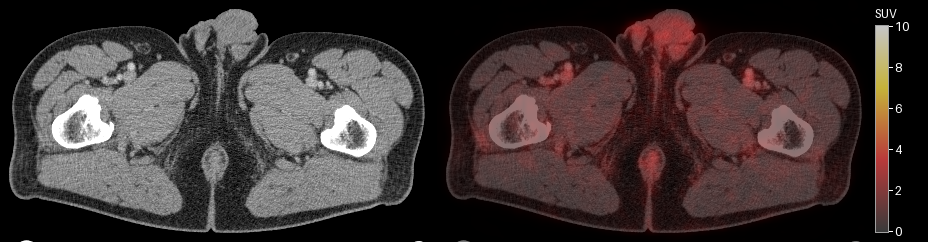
PET/CT with FDG, transverse slice; left: CT; right: fused PET/CT.
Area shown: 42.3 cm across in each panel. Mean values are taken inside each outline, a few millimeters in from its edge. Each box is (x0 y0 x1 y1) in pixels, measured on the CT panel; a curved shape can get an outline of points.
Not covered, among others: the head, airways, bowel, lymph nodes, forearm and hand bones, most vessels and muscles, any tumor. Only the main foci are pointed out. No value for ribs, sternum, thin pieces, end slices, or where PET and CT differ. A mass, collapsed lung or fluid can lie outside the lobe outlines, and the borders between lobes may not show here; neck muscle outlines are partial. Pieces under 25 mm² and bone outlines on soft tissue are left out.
Level of the upper thighs, below the pelvic bones.
Left gluteus maximus (251 159 381 213): SUVmean 0.7. The right gluteus maximus is at (42 153 178 210), SUVmean 0.6. The right iliopsoas is at (102 93 107 101). Left femur (321 105 376 156): SUVmean 0.8. Right femur (51 95 112 148): SUVmean 1.0.